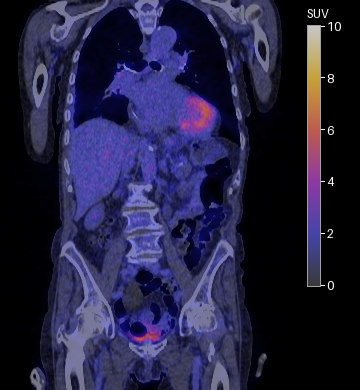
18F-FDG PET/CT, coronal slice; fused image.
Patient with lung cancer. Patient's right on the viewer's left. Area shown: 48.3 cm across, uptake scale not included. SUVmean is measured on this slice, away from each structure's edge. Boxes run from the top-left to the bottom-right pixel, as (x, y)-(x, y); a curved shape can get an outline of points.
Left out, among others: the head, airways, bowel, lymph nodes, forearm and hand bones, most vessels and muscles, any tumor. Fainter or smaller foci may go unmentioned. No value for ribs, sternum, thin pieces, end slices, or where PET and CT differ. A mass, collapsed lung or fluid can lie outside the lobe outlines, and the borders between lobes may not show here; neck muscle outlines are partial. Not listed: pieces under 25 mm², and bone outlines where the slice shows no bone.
The plane lies in the middle of the trunk.
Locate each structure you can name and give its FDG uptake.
Structures:
Left adrenal: (160, 157)-(167, 173)
Bladder: (134, 336)-(159, 342); SUV up to 5.8 here
Right kidney: (84, 202)-(103, 230)
Liver: (68, 118)-(128, 220); mean SUV 2.0
Lower lobe of the left lung: (228, 137)-(239, 143)
Lower lobe of the right lung: (74, 99)-(126, 126); mean SUV 0.7
Middle lobe of the right lung: (74, 82)-(125, 113); mean SUV 0.9
Upper lobe of the left lung: (159, 0)-(239, 138); mean SUV 0.5
Upper lobe of the right lung: (76, 7)-(141, 91); mean SUV 0.5
Pancreas: (171, 157)-(190, 177); mean SUV 1.6
Stomach with its contents: (189, 139)-(227, 164) and (168, 142)-(171, 145); mean SUV 1.4
Heart muscle: outline (188, 94) (203, 97) (216, 109) (216, 128) (209, 134) (189, 136) (173, 130) (171, 126) (181, 127) (182, 129) (202, 129) (209, 121) (209, 112) (199, 102) (186, 98); mean SUV 3.4
Left atrium: (133, 77)-(184, 123); mean SUV 2.0
Right atrium: (135, 114)-(152, 126); mean SUV 1.8
Left ventricle: (172, 97)-(208, 128); mean SUV 3.5
Aorta: (151, 26)-(176, 53) and (138, 142)-(155, 181); mean SUV 2.0
Left iliac artery: (160, 268)-(169, 275)
Right iliac artery: (114, 287)-(122, 295) and (121, 270)-(126, 275)
Left iliac vein: (146, 262)-(158, 273)
Left external iliac vein: (174, 292)-(180, 301)
Right iliac vein: (126, 262)-(132, 271) and (112, 292)-(117, 297)
IVC: (121, 135)-(137, 179); mean SUV 2.1
Portal or splenic vein: (171, 167)-(174, 171)
Pulmonary artery: (163, 52)-(179, 68) and (121, 73)-(137, 81); mean SUV 1.9
Right paraspinal muscles: (130, 0)-(134, 1)
Left gluteus medius: (224, 259)-(234, 314); mean SUV 0.8
Right gluteus medius: (55, 261)-(71, 323); mean SUV 0.9
Left gluteus minimus: (212, 268)-(227, 316); mean SUV 0.8
Right gluteus minimus: outline (73, 270) (76, 270) (80, 276) (82, 293) (75, 310) (71, 313) (66, 323) (63, 323) (76, 288); mean SUV 0.8
Left iliopsoas muscle: outline (165, 229) (169, 232) (169, 239) (179, 258) (185, 264) (190, 276) (195, 276) (209, 259) (199, 282) (195, 285) (194, 290) (186, 301) (182, 301) (179, 285) (170, 269) (168, 257) (165, 254) (163, 243) and (200, 336)-(213, 351); mean SUV 0.8
Left psoas muscle: (159, 217)-(162, 222)
Right iliopsoas muscle: (85, 234)-(124, 299) and (84, 343)-(91, 353); mean SUV 0.9
Left iliac bone and acetabulum: outline (220, 240) (225, 240) (231, 247) (232, 256) (227, 256) (225, 260) (220, 262) (211, 279) (209, 299) (213, 308) (210, 308) (208, 312) (198, 312) (195, 315) (194, 325) (190, 328) (190, 333) (180, 335) (178, 322) (182, 307) (189, 301) (196, 290); mean SUV 1.2
Left pubis: (148, 339)-(167, 357); mean SUV 1.1
Right iliac bone and acetabulum: outline (69, 240) (79, 253) (89, 275) (108, 304) (114, 326) (114, 335) (111, 338) (106, 335) (106, 330) (102, 327) (102, 322) (98, 318) (95, 316) (80, 316) (77, 310) (77, 307) (81, 305) (84, 299) (82, 279) (76, 266) (63, 254) (60, 256) (62, 246); mean SUV 1.1
Right pubis: (128, 341)-(146, 357); mean SUV 1.2
Sacrum: (131, 257)-(155, 263)
Left femur: (193, 311)-(216, 333) and (210, 360)-(228, 389) and (209, 349)-(213, 361); mean SUV 0.8
Right femur: (57, 313)-(103, 389); mean SUV 0.7
Left humerus: (245, 4)-(268, 70); mean SUV 0.5
Right humerus: (32, 64)-(46, 106); mean SUV 0.5
Left scapula: outline (201, 0) (211, 0) (212, 2) (230, 0) (232, 7) (243, 6) (244, 23) (232, 20) (220, 6); mean SUV 0.7
Right scapula: outline (55, 2) (65, 2) (64, 10) (71, 17) (72, 15) (80, 15) (91, 11) (103, 4) (103, 6) (94, 12) (77, 18) (70, 24) (66, 36) (55, 40) (50, 35) (52, 24) (63, 24) (65, 21) (65, 17) (57, 10) (48, 8); mean SUV 0.9
Vertebrae (parts of five levels): (135, 0)-(157, 6) and (137, 7)-(155, 31) and (126, 186)-(151, 205) and (123, 210)-(155, 231) and (127, 232)-(159, 256); mean SUV 1.7
Right ribs: (130, 11)-(136, 18) and (83, 28)-(89, 38) and (74, 52)-(78, 61) and (70, 73)-(73, 83) and (67, 94)-(71, 104) and (65, 111)-(69, 121) and (64, 129)-(68, 143) and (64, 159)-(69, 173) and (66, 182)-(71, 190)
Left ribs: (157, 7)-(161, 16) and (208, 15)-(216, 27) and (220, 37)-(226, 48) and (227, 62)-(231, 72) and (231, 86)-(236, 96) and (236, 109)-(240, 119) and (240, 133)-(244, 149) and (234, 171)-(239, 185)